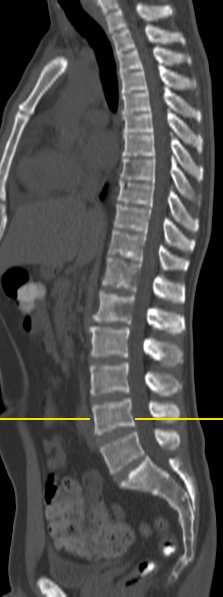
The yellow line on this side view shows where the following axial slice lies.
Level: L4.
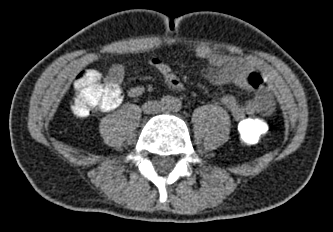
Transverse CT slice, soft-tissue window.
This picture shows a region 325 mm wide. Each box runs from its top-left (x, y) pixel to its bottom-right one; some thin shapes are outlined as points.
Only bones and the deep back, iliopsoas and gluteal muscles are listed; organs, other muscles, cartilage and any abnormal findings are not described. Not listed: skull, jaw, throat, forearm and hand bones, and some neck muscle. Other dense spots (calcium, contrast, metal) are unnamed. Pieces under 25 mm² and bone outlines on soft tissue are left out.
[{"structure": "L4 vertebra", "location": "(138, 116) to (192, 155) and outline (145, 160) (152, 166) (155, 176) (164, 179) (166, 196) (163, 201) (161, 201) (158, 186) (142, 175) (139, 170) (139, 165) and (168, 162) to (189, 182)"}, {"structure": "left deep back muscles", "location": "(171, 171) to (232, 212)"}, {"structure": "right deep back muscles", "location": "(91, 165) to (155, 208)"}, {"structure": "left psoas", "location": "(193, 105) to (229, 150)"}, {"structure": "right psoas", "location": "(101, 105) to (140, 147)"}]